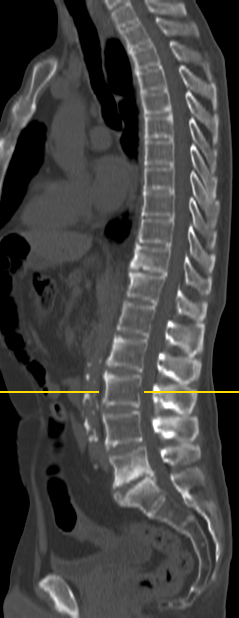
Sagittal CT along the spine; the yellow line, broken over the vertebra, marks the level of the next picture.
The line runs through the body of L3.
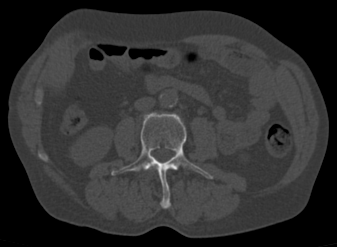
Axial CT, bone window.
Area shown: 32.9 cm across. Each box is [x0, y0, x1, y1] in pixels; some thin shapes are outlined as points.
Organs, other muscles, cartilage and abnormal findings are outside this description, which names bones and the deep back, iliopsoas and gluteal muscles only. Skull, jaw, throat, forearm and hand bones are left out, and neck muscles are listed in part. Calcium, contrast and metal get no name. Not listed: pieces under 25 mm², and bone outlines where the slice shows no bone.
| Structure | Location |
|---|---|
| L3 vertebra | outline 151,113 176,114 181,119 186,128 182,155 212,177 207,178 186,165 168,168 169,207 160,204 162,182 155,165 111,175 139,158 142,153 140,131 143,120 |
| right 12th rib | [39, 153, 47, 159] |
| left deep back muscles | [173, 174, 233, 221] |
| right deep back muscles | [90, 176, 159, 219] |
| left psoas | [191, 119, 215, 161] |
| right psoas | [114, 119, 133, 156] |